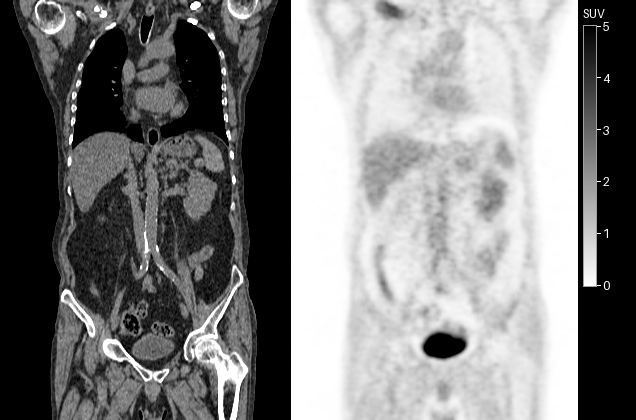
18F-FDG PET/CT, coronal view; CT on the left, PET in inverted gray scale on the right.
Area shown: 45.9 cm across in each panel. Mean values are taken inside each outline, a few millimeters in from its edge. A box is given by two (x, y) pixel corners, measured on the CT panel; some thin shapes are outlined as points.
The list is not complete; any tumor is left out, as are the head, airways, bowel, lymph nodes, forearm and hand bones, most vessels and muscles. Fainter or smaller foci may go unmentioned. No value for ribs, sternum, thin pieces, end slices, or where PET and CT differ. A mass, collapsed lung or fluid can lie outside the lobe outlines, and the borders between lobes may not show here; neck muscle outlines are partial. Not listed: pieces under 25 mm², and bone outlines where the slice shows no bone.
The plane lies in the middle of the trunk.
[{"structure": "left adrenal gland", "location": "(166, 171)-(175, 177)"}, {"structure": "right adrenal gland", "location": "(124, 172)-(127, 175)"}, {"structure": "urinary bladder", "location": "(132, 334)-(173, 359)", "uptake": "peak above SUV 5, the top of the scale"}, {"structure": "left kidney", "location": "(183, 171)-(217, 218)", "uptake": "SUVmean 2.1"}, {"structure": "liver", "location": "(71, 133)-(128, 211) and (134, 142)-(143, 160)", "uptake": "SUVmean 1.8"}, {"structure": "left lower lobe", "location": "(161, 101)-(226, 141)", "uptake": "SUVmean 0.3"}, {"structure": "right lower lobe", "location": "(72, 103)-(142, 145)", "uptake": "SUVmean 0.4"}, {"structure": "right middle lobe", "location": "(77, 82)-(121, 106)", "uptake": "SUVmean 0.5"}, {"structure": "left upper lobe", "location": "(174, 21)-(220, 106)", "uptake": "SUVmean 0.4"}, {"structure": "right upper lobe", "location": "(81, 30)-(126, 87)", "uptake": "SUVmean 0.5"}, {"structure": "pancreas", "location": "(197, 161)-(202, 166)"}, {"structure": "spleen", "location": "(194, 133)-(223, 171)", "uptake": "SUVmean 1.6"}, {"structure": "stomach", "location": "(162, 135)-(195, 156)", "uptake": "SUVmean 1.1"}, {"structure": "myocardium", "location": "(171, 103)-(182, 115)"}, {"structure": "left atrium", "location": "(136, 86)-(173, 113)", "uptake": "SUVmean 1.6"}, {"structure": "aorta", "location": "(144, 163)-(158, 248) and (141, 41)-(174, 61)", "uptake": "SUVmean 1.6"}, {"structure": "left iliac artery", "location": "outline (154, 247) (156, 247) (165, 265) (177, 277) (178, 286) (156, 265) (152, 258) (152, 249)", "uptake": "SUVmean 1.3"}, {"structure": "right iliac artery", "location": "(134, 249)-(150, 278) and outline (124, 287) (125, 290) (123, 291) (120, 303) (118, 304) (117, 312) (112, 318) (112, 309) (115, 300) (119, 291) (121, 291)", "uptake": "SUVmean 1.8"}, {"structure": "left iliac vein", "location": "(180, 302)-(187, 316)"}, {"structure": "right external iliac vein", "location": "(112, 313)-(118, 329)"}, {"structure": "inferior vena cava", "location": "(127, 157)-(144, 252) and (130, 112)-(137, 121) and (130, 144)-(134, 151)", "uptake": "SUVmean 1.5"}, {"structure": "portal and splenic vein", "location": "(182, 161)-(187, 166)"}, {"structure": "pulmonary artery", "location": "(136, 64)-(168, 81)", "uptake": "SUVmean 1.5"}, {"structure": "left gluteus medius", "location": "(234, 287)-(248, 346)", "uptake": "SUVmean 1.0"}, {"structure": "left gluteus minimus", "location": "(221, 302)-(235, 348)", "uptake": "SUVmean 0.8"}, {"structure": "right gluteus minimus", "location": "(66, 307)-(78, 333)", "uptake": "SUVmean 0.8"}, {"structure": "left iliopsoas", "location": "outline (178, 259) (184, 262) (188, 270) (197, 302) (199, 300) (209, 302) (228, 285) (223, 299) (213, 307) (198, 327) (194, 327) (192, 317) (180, 295) (177, 271) and (211, 377)-(215, 387)", "uptake": "SUVmean 1.0"}, {"structure": "right iliopsoas", "location": "(82, 304)-(109, 338) and (83, 352)-(96, 374)", "uptake": "SUVmean 1.0"}, {"structure": "left ilium and acetabulum", "location": "outline (232, 264) (235, 264) (238, 268) (242, 276) (242, 282) (232, 292) (219, 320) (215, 324) (217, 336) (215, 338) (203, 338) (196, 347) (192, 359) (185, 359) (183, 347) (188, 334) (206, 320) (214, 307) (224, 299) (230, 288)", "uptake": "SUVmean 1.0"}, {"structure": "left pubic bone", "location": "(154, 369)-(167, 383)", "uptake": "SUVmean 1.0"}, {"structure": "right acetabulum and pubic bone", "location": "outline (105, 337) (117, 339) (123, 350) (136, 364) (150, 371) (151, 380) (143, 380) (133, 364) (126, 359) (117, 361) (107, 357) (102, 348) (102, 341)", "uptake": "SUVmean 0.9"}, {"structure": "right ilium", "location": "outline (63, 289) (69, 289) (76, 303) (92, 321) (93, 336) (89, 335) (85, 322) (77, 316) (72, 307) (60, 299)", "uptake": "SUVmean 1.0"}, {"structure": "left clavicle", "location": "(190, 2)-(199, 10)"}, {"structure": "left femur", "location": "(195, 337)-(246, 419)", "uptake": "SUVmean 0.5"}, {"structure": "left humerus", "location": "(227, 0)-(256, 20)", "uptake": "SUVmean 0.3"}, {"structure": "right humerus", "location": "(35, 0)-(64, 33)", "uptake": "SUVmean 0.3"}, {"structure": "right scapula", "location": "(77, 11)-(80, 16)"}, {"structure": "right ribs", "location": "(105, 22)-(114, 29) and (90, 39)-(93, 48) and (79, 64)-(81, 70) and (76, 81)-(79, 85) and (72, 92)-(75, 98) and (71, 105)-(75, 111) and (71, 118)-(74, 125) and (69, 133)-(72, 143) and (67, 156)-(70, 164) and (67, 186)-(70, 194)"}, {"structure": "left ribs", "location": "(187, 19)-(196, 23) and (208, 34)-(213, 38) and (219, 51)-(223, 57) and (221, 67)-(224, 74) and (221, 84)-(224, 89) and (222, 97)-(226, 104) and (224, 114)-(226, 121) and (225, 129)-(229, 138) and (230, 150)-(232, 158) and (232, 174)-(234, 183) and (230, 202)-(234, 209)"}]
There is a focus of increased uptake in the lower neck, right of the midline (peak SUV 3.6 in this picture), at (91, 2)-(110, 18).